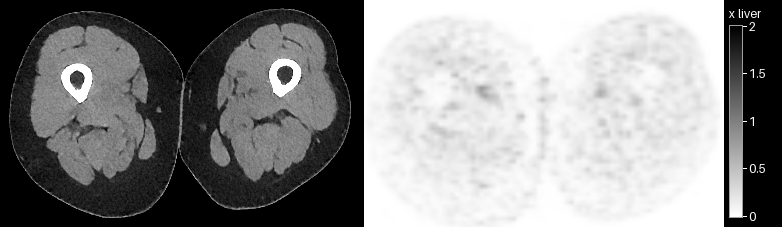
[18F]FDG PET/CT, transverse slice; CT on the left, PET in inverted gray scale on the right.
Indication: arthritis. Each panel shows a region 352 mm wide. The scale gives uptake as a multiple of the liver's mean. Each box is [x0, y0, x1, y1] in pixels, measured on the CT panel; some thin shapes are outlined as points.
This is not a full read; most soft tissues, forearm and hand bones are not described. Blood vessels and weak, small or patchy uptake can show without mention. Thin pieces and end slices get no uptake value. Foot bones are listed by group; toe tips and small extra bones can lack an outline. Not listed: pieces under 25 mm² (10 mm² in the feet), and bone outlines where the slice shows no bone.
Thigh level.
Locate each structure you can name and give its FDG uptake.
[{"structure": "left femur", "location": "[270, 57, 301, 96]", "uptake": "mean uptake 0.1 times the liver's"}, {"structure": "right femur", "location": "[61, 61, 92, 102]", "uptake": "mean uptake 0.1 times the liver's"}]